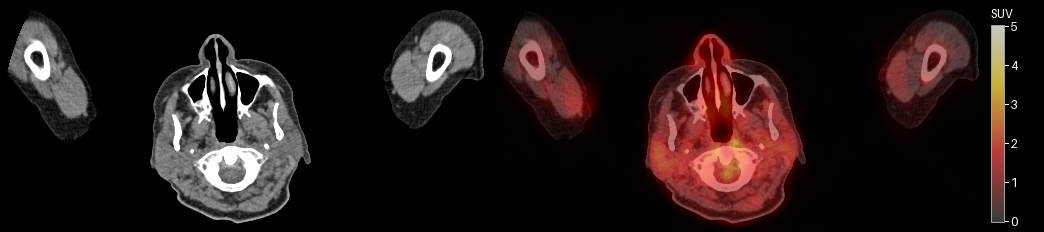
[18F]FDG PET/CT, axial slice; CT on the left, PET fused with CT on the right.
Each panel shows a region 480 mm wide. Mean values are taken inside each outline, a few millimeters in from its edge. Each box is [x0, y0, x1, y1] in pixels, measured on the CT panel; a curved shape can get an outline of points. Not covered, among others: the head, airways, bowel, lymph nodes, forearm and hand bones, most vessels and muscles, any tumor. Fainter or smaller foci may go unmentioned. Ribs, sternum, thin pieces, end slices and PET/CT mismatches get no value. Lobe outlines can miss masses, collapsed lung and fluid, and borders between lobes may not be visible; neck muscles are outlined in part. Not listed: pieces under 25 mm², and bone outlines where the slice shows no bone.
Level of the upper cervical spine.
| Structure | Location | Uptake |
|---|---|---|
| left humerus | [426, 43, 450, 82] | SUVmean 0.9 |
| right humerus | [25, 40, 49, 80] | SUVmean 1.0 |
| cervical vertebrae (parts of two levels) | [195, 146, 263, 190] and [224, 152, 236, 164] | SUVmean 2.0 |